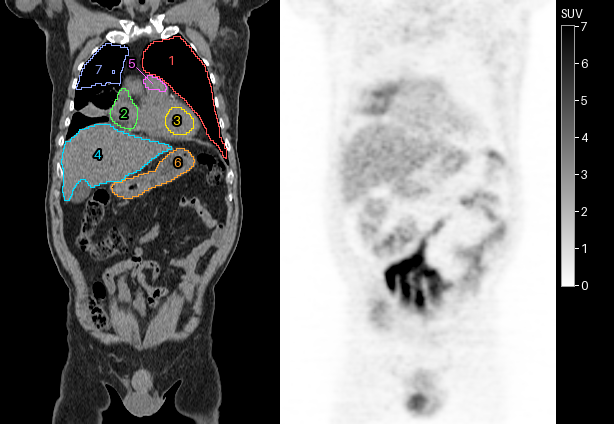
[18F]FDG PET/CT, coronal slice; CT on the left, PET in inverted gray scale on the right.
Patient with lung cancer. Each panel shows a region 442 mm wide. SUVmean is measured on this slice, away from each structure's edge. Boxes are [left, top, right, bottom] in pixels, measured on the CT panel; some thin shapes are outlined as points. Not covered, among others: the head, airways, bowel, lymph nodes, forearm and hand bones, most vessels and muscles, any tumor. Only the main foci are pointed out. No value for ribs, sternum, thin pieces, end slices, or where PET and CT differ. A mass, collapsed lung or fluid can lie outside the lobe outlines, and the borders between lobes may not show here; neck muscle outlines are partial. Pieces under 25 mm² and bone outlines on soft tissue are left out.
The plane lies in the front part of the trunk.
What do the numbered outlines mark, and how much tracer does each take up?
1: left upper lobe, SUVmean 0.4, well below the liver
2: right atrium, SUVmean 1.5, below the liver
3: left ventricle, SUVmean 1.4, below the liver
4: liver, SUVmean 2.2
5: pulmonary artery, SUVmean 1.6, below the liver
6: stomach, SUVmean 1.8, below the liver
7: right upper lobe, SUVmean 0.5, well below the liver
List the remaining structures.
Gallbladder: [70, 180, 90, 202]; SUVmean 1.9, similar to the liver
Right lower lobe: outline 74,114 81,114 87,118 107,119 106,121 96,121 85,125 67,138; SUVmean 0.6, well below the liver
Right middle lobe: [74, 84, 102, 110] and [109, 94, 116, 106]
Myocardium: [153, 98, 199, 140]; SUVmean 1.1, below the liver
Right ventricle: [134, 88, 168, 138]; SUVmean 1.6, below the liver
Aorta: [126, 79, 142, 95]
Left clavicle: [150, 15, 163, 33]; SUVmean 1.0
Right clavicle: [120, 21, 132, 33]; SUVmean 1.3
Sternum: [128, 26, 142, 40] and [144, 26, 152, 33]
Right ribs: [106, 32, 116, 42] and [92, 47, 97, 53] and [78, 62, 83, 70] and [72, 79, 76, 87] and [70, 101, 73, 110] and [65, 118, 69, 127] and [59, 137, 63, 143] and [57, 163, 62, 175]
Left ribs: [167, 26, 177, 35] and [191, 43, 196, 52] and [203, 60, 207, 65] and [209, 73, 214, 83] and [214, 98, 217, 106] and [219, 120, 222, 128] and [225, 139, 229, 149] and [228, 171, 232, 175]
A focus of increased uptake lies in the region below the hip bones, near the midline, at [133, 396, 142, 406]; peak SUV 4.7 in this picture. A focus of increased uptake lies in the chest, right of the midline, next to the right middle lobe, at [89, 86, 117, 113]; peak SUV 4.0 in this picture.
Further areas of uptake in the abdomen or pelvis: [104, 240, 166, 310]; peak above SUV 7, the top of the scale.